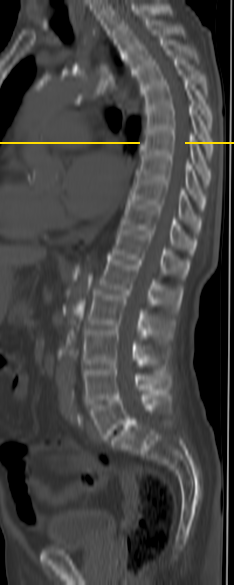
Sagittal CT along the spine; the yellow line, broken over the vertebra, marks the level of the next picture.
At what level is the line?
Level: T8.
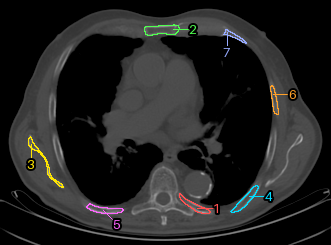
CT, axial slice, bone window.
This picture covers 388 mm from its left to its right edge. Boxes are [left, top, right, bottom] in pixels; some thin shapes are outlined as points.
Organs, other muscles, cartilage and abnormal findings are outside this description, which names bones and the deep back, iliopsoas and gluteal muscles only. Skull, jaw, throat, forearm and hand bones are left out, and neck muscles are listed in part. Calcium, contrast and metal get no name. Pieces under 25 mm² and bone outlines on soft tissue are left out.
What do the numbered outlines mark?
1: left 8th rib
2: sternum
3: right scapula
4: left 7th rib
5: right 8th rib
6: left 5th rib
7: left 4th rib
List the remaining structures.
Part of T7: [161, 215, 166, 224]
T8 vertebra: [131, 167, 192, 215]
Left 6th rib: [266, 134, 275, 167]
Right 5th rib: [54, 47, 71, 75]
Right 6th rib: [49, 96, 55, 122]
Right 7th rib: [53, 137, 63, 170]
Left scapula: [265, 135, 302, 186]
Left deep back muscles: [168, 212, 204, 224]
Right deep back muscles: [127, 211, 158, 223]